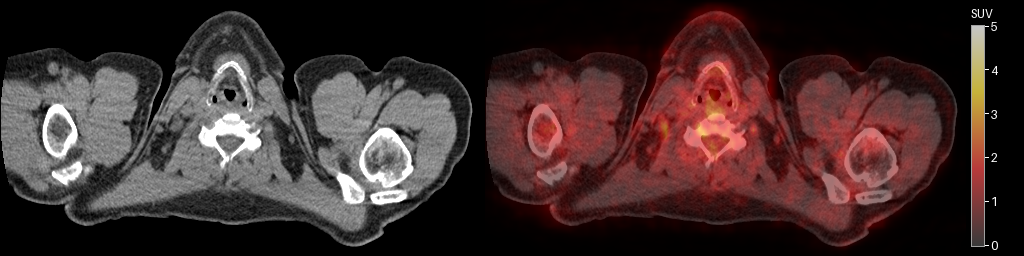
FDG PET/CT, transverse slice; left: CT; right: fused PET/CT.
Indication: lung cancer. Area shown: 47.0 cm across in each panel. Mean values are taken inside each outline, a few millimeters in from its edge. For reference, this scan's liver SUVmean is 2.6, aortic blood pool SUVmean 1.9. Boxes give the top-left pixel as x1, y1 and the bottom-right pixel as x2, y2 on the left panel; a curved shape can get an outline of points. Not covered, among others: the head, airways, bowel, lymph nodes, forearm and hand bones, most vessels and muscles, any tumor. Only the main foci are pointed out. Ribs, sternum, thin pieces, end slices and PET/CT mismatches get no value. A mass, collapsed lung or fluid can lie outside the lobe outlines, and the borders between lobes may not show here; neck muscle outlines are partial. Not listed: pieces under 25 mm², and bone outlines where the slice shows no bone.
Level of the middle cervical spine.
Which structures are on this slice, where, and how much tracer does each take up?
On this slice:
Left deep back muscles (part): x1=238 y1=163 x2=251 y2=176
Left clavicle: x1=335 y1=173 x2=363 y2=202; SUVmean about 0.8
Left humerus: x1=359 y1=128 x2=412 y2=188; SUVmean about 1.0
Right humerus: x1=43 y1=104 x2=77 y2=158; SUVmean about 1.4
Left scapula: x1=371 y1=188 x2=405 y2=204; SUVmean about 0.6
Right scapula: x1=51 y1=162 x2=81 y2=183; SUVmean about 0.6
Cervical vertebrae (parts of two levels): x1=223 y1=114 x2=239 y2=119 and outline 218,120 226,124 241,121 250,124 243,129 248,134 259,129 256,135 259,146 244,146 221,166 224,158 217,147 206,145 198,137 201,127 211,131; SUVmean about 1.7